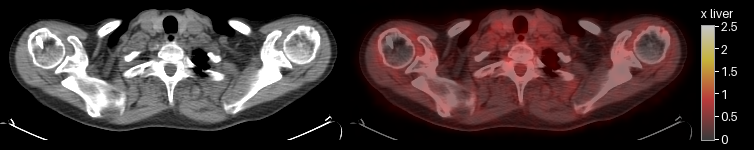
18F-FDG PET/CT, transverse slice; left: CT; right: fused PET/CT.
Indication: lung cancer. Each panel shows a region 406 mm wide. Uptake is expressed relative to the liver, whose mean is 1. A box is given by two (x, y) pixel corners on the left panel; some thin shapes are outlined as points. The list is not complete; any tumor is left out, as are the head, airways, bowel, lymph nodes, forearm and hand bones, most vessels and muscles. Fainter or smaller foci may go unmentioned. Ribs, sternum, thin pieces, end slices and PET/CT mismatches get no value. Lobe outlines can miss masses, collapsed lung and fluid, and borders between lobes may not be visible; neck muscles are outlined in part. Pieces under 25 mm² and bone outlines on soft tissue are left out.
Level of the thoracic inlet.
The upper lobe of the left lung is at (192, 50)-(209, 75). Left lobe of the thyroid: (176, 16)-(186, 33). The right lobe of the thyroid is at (153, 17)-(163, 31). Left paraspinal muscles (175, 81)-(198, 107): about 0.4 x liver. Right paraspinal muscles (142, 78)-(165, 105): about 0.3 x liver. The left clavicle is at (231, 22)-(249, 33). The right clavicle is at (99, 22)-(118, 35). Left humerus, (283, 26)-(319, 63), about 0.1 x liver. Right humerus, (28, 29)-(64, 68), about 0.2 x liver. Left scapula, outline (275, 31) (280, 32) (275, 40) (275, 47) (283, 51) (291, 66) (283, 67) (278, 80) (260, 89) (242, 107) (233, 111) (227, 106) (248, 92) (251, 77) (264, 65) (262, 48) (268, 36), about 0.4 x liver. Right scapula outline (69, 37) (75, 37) (79, 41) (87, 58) (85, 74) (107, 84) (110, 97) (121, 100) (119, 105) (111, 102) (100, 109) (99, 115) (92, 115) (87, 110) (85, 101) (62, 84) (66, 74) (56, 72) (56, 68) (65, 56) (71, 56) (75, 52): about 0.4 x liver. Vertebrae (parts of two levels), (158, 43)-(183, 60) and outline (162, 61) (167, 61) (162, 69) (168, 77) (177, 71) (177, 66) (171, 61) (180, 61) (193, 74) (175, 83) (171, 104) (166, 83) (157, 75) (141, 74), about 0.6 x liver. Right ribs at (125, 52)-(138, 60) and (125, 59)-(154, 76). Left ribs: (208, 53)-(219, 61) and outline (185, 57) (207, 70) (221, 74) (222, 78) (212, 79) (205, 71) (188, 65) (185, 62).